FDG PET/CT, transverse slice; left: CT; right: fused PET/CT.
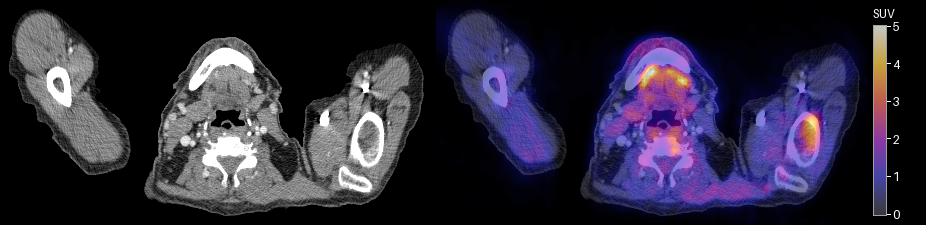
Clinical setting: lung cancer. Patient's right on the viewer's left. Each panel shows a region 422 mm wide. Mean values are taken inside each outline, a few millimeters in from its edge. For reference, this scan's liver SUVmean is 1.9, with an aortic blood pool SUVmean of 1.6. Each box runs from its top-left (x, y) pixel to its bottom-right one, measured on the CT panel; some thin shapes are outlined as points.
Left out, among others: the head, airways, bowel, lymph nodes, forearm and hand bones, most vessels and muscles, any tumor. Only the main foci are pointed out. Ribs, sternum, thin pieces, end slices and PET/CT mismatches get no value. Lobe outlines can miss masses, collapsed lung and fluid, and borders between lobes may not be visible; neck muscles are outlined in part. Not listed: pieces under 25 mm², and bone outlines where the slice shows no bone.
Level of the middle cervical spine.
Left deep back muscles (part): (242, 179) to (252, 190). Left humerus, (346, 112) to (383, 169), SUVmean 2.5. Right humerus (47, 66) to (71, 107): SUVmean 1.1. The left scapula is at (338, 166) to (371, 193), SUVmean 1.2. Cervical vertebrae (parts of two levels), (202, 137) to (257, 169) and (248, 156) to (255, 161) and (239, 159) to (255, 167) and (222, 174) to (226, 186) and (234, 177) to (238, 186), SUVmean 1.8.
Focal uptake at the level of the middle of the neck, over 4 cm in front of the spine, near the midline, at (202, 65) to (253, 90): peak above SUV 5, the top of the scale. A focus of increased uptake lies at the level of the middle of the neck, near the midline, next to the spine, at (232, 128) to (242, 142); peak SUV 2.9 in this picture. Focal uptake at the level of the middle of the neck, right of the midline, next to the spine, at (215, 131) to (220, 138): peak SUV 2.8 in this picture. There is a focus of increased uptake at the level of the middle of the neck, over 4 cm in front of the spine, near the midline (peak SUV 2.7 in this picture), at (233, 90) to (239, 96). There is a focus of increased uptake at the level of the middle of the neck, right of the midline, in front of the spine (peak SUV 2.7 in this picture), at (211, 96) to (216, 100). At the edge of a vertebra, degenerative change or muscle can take up FDG; infection, inflammation or a tumor can look the same.